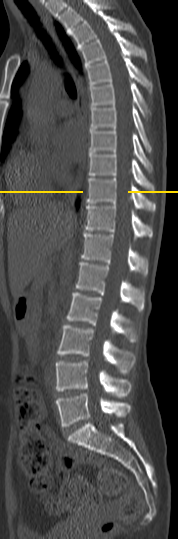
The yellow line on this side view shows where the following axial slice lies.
Level: T10.
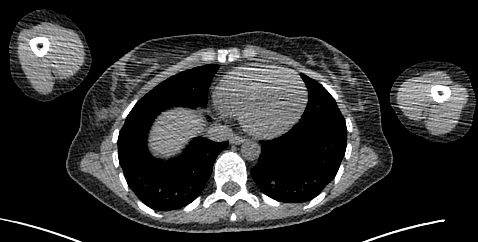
CT, axial slice, soft-tissue window.
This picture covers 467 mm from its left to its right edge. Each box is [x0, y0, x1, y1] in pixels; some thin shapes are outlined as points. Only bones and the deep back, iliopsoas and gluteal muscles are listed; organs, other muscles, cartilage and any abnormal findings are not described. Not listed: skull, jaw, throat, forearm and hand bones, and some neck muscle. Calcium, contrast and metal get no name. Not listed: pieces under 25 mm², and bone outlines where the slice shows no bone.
Anatomy:
T10: [204, 152, 259, 206]
Left rib 5: [321, 82, 336, 97]
Left rib 6: [346, 118, 351, 131]
Left rib 7: [346, 144, 351, 157]
Left rib 8: [335, 164, 343, 183]
Left rib 9: [304, 193, 325, 208]
Left rib 10: [262, 195, 279, 205]
Right rib 5: [123, 99, 136, 115]
Right rib 6: [112, 129, 117, 141]
Right rib 7: [113, 152, 117, 166]
Right rib 8: [120, 173, 126, 189]
Right rib 9: [138, 201, 160, 215]
Right rib 10: [184, 198, 199, 211]
Sternum: [219, 51, 234, 61]
Left humerus: [431, 85, 450, 101]
Right humerus: [30, 37, 49, 56]
Left paraspinal muscles: [237, 203, 282, 220]
Right paraspinal muscles: [192, 203, 228, 220]